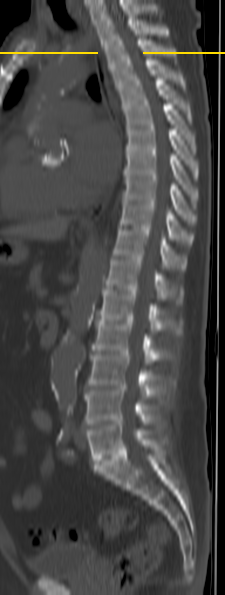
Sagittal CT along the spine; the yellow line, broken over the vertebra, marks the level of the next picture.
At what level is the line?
The line crosses the T3 vertebral body.
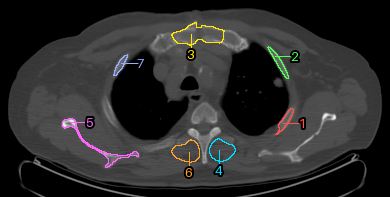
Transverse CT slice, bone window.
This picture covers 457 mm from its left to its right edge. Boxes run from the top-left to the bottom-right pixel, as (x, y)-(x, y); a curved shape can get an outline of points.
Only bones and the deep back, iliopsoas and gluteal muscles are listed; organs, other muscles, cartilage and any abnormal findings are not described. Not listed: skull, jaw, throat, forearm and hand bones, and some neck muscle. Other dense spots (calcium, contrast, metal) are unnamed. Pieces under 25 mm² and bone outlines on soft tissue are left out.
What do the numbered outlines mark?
1: left 3rd rib
2: left 2nd rib
3: sternum
4: left deep back muscles
5: right scapula
6: right deep back muscles
7: right 2nd rib
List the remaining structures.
T3 vertebra: (191, 103)-(216, 123) and outline (217, 130) (220, 131) (211, 138) (207, 145) (205, 151) (206, 162) (202, 162) (203, 155) (200, 144) (188, 131) (204, 136)
Part of T4: (177, 137)-(187, 144) and (224, 136)-(232, 142) and (189, 128)-(197, 132) and (211, 127)-(218, 131)
Right 3rd rib: (104, 99)-(116, 127)
Right 4th rib: (148, 139)-(171, 150)
Right clavicle: (177, 48)-(182, 52)
Left scapula: outline (325, 112) (334, 113) (335, 119) (325, 121) (319, 132) (299, 148) (299, 161) (293, 161) (283, 154) (259, 154) (263, 149) (279, 152) (295, 148) (319, 128)